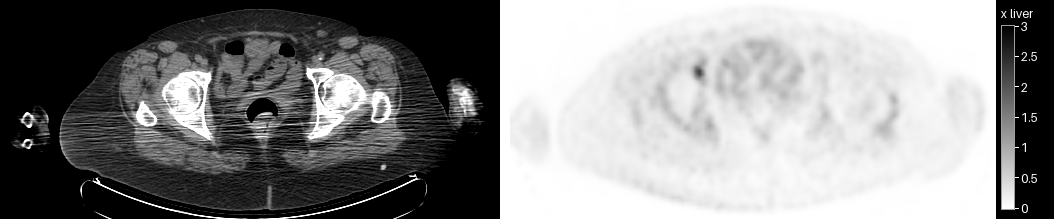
FDG PET/CT, transverse slice; left: CT; right: PET, darker meaning more uptake.
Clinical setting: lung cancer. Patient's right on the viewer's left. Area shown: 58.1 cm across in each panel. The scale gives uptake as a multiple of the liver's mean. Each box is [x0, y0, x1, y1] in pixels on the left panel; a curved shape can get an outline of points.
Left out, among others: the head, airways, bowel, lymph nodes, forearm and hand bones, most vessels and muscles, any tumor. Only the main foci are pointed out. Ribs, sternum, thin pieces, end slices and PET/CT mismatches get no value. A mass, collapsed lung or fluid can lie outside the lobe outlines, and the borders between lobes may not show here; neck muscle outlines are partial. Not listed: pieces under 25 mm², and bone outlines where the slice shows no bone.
Pelvic level.
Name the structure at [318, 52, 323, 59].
Left femoral artery.
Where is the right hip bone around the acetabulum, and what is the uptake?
At [176, 71, 212, 139]; mean uptake 0.6 times the liver's.
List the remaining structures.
Right external iliac or femoral vein: [200, 59, 207, 67]
Left iliopsoas: [327, 51, 352, 70]; mean uptake 0.3 times the liver's
Right gluteus minimus: [143, 90, 148, 105]
Right gluteus medius: [120, 75, 140, 115]; mean uptake 0.4 times the liver's
Left external iliac or femoral vein: [312, 56, 319, 64]
Right external iliac or femoral artery: [195, 55, 200, 61]
Left gluteus maximus: [287, 125, 400, 170]; mean uptake 0.3 times the liver's
Left hip bone around the acetabulum: [307, 68, 343, 139]; mean uptake 0.5 times the liver's
Right gluteus maximus: [134, 127, 243, 173]; mean uptake 0.3 times the liver's
Left femur: [322, 73, 390, 122]; mean uptake 0.2 times the liver's
Right femur: [162, 75, 200, 115] and [136, 102, 155, 125]; mean uptake 0.3 times the liver's
Right iliopsoas: [168, 52, 193, 69]; mean uptake 0.5 times the liver's